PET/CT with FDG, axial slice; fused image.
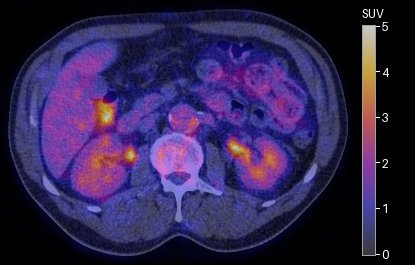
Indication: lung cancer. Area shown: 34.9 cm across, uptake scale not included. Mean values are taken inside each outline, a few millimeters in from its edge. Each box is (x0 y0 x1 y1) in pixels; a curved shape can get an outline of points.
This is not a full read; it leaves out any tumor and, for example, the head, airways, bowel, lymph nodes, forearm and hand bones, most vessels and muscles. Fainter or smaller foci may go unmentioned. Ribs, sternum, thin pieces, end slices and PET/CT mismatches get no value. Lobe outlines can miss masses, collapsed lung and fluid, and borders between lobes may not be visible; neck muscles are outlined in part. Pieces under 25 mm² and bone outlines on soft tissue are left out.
Abdominal level.
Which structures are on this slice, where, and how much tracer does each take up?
The gallbladder is at (77 74 107 97), SUVmean 1.4. The left kidney is at (235 137 287 188), SUVmean 2.4. Right kidney, (71 134 125 196), SUVmean 2.3. The liver is at (41 41 117 177), SUVmean 1.8. Pancreas (134 94 164 113): SUVmean 1.3. Aorta, (169 103 197 131), SUVmean 1.9. Inferior vena cava at (138 114 156 131). Left deep back muscles, (185 194 256 234), SUVmean 0.5. Right deep back muscles (101 195 173 239): SUVmean 0.6. The left psoas is at (206 144 224 182), SUVmean 0.8. Right psoas, (132 148 150 182), SUVmean 0.9. Vertebra outline 171,134 182,134 199,143 202,163 196,176 220,192 215,194 199,188 186,190 180,197 180,220 175,219 175,194 165,190 161,180 164,178 180,186 190,180 192,174 177,170 160,173 151,162 152,144: SUVmean 1.8. The right ribs are at (43 175 57 194) and (88 206 99 211). Left ribs: (305 164 316 180) and (263 200 274 205).
Increased uptake in or close to the left kidney lies at (231 145 241 152); peak above SUV 5, the top of the scale. On PET there is increased uptake at (128 151 133 159), in or next to the right kidney (peak above SUV 5, the top of the scale).
Further areas of uptake in the abdomen or pelvis: (102 106 111 121); peak above SUV 5, the top of the scale.